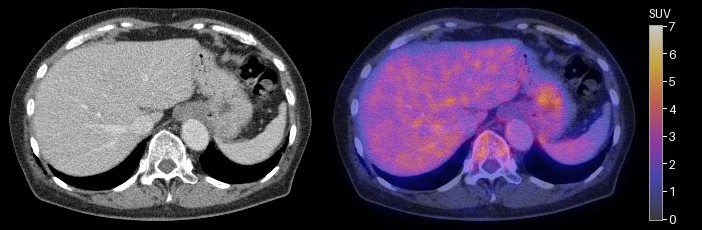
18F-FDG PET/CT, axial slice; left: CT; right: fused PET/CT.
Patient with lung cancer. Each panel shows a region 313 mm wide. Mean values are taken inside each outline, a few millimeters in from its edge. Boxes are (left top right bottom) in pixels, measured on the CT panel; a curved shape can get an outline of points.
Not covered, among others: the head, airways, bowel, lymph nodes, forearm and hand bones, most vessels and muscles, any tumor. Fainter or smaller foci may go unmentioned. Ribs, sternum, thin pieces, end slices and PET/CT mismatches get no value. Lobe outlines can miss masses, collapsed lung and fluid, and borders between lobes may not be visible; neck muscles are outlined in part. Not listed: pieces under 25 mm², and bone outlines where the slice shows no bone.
Lower chest and upper abdomen.
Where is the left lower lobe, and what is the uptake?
At (200 143 285 182); SUVmean about 0.7, well below the liver.
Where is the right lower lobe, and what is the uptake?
Outline 141,143 143,149 136,167 117,186 87,189 69,184 55,173 70,179 100,176 114,170; SUVmean about 0.8, well below the liver.
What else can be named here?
Right deep back muscles: (112 183 163 206); SUVmean about 0.7
Spleen: outline 281,103 285,105 285,127 279,144 267,158 237,162 221,152 217,139 224,143 253,139 280,113; SUVmean about 2.3, below the liver
Stomach: (189 50 253 141); SUVmean about 2.8; in or next to it: peak SUV 5.0 in this picture
Left deep back muscles: (174 182 226 206); SUVmean about 0.7
Left ribs: (243 36 256 44) and (274 60 283 70) and (286 90 293 104) and (289 126 294 144) and (189 161 192 169) and (261 168 277 181) and (206 177 228 187)
Aorta: (181 119 208 150); SUVmean about 2.4, below the liver
Right ribs: (66 37 82 49) and (37 65 45 76) and (27 100 33 115) and (30 139 37 155) and (139 161 145 172) and (115 176 136 190) and (54 177 71 190)
Inferior vena cava: (132 114 153 135); SUVmean about 2.4, below the liver
Vertebra: (141 131 196 182); SUVmean about 3.1
Liver: (34 39 200 176); SUVmean about 2.9